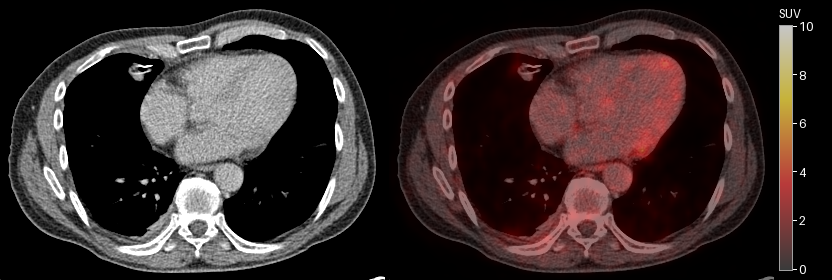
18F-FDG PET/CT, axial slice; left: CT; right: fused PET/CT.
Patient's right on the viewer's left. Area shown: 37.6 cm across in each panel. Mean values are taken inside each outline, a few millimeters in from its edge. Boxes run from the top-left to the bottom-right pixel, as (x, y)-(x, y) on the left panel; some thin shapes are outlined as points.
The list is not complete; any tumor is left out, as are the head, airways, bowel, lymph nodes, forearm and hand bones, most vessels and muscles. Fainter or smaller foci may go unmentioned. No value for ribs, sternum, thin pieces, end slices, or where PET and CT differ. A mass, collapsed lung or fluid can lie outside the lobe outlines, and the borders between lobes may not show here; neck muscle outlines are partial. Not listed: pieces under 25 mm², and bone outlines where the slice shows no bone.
The slice passes through the chest.
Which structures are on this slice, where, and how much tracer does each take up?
Outlined structures:
- Lower lobe of the left lung: (225, 128)-(335, 241); mean SUV 0.5
- Lower lobe of the right lung: (74, 148)-(184, 239); mean SUV 0.8
- Middle lobe of the right lung: (63, 54)-(162, 179); mean SUV 0.5
- Upper lobe of the left lung: outline (248, 35) (302, 43) (321, 57) (335, 91) (333, 128) (300, 128) (272, 141) (296, 105) (299, 75) (294, 65) (275, 51) (226, 47); mean SUV 0.4
- Heart muscle: outline (262, 54) (285, 57) (298, 75) (298, 90) (287, 121) (270, 142) (254, 153) (242, 153) (239, 149) (259, 139) (283, 107) (289, 84) (286, 69) (276, 61) (260, 62) (248, 72) (230, 104) (208, 107) (208, 103) (235, 72) (255, 55); mean SUV 2.2
- Left atrium: (177, 125)-(239, 162); mean SUV 1.4
- Right atrium: (139, 83)-(187, 144); mean SUV 1.5
- Left ventricle: (205, 62)-(288, 147); mean SUV 2.0
- Right ventricle: (174, 52)-(254, 105); mean SUV 1.4
- Aorta: (214, 163)-(242, 191); mean SUV 1.8
- Left paraspinal muscles: (203, 243)-(244, 262); mean SUV 0.9
- Right paraspinal muscles: (155, 242)-(191, 262); mean SUV 1.1
- Right scapula: (44, 167)-(64, 198)
- Sternum: (176, 35)-(210, 52)
- Vertebrae (parts of two levels): outline (191, 179) (205, 180) (218, 189) (215, 205) (211, 191) (198, 184) (192, 185) (184, 192) (182, 205) (186, 214) (213, 217) (216, 228) (213, 235) (206, 233) (208, 222) (202, 218) (187, 223) (188, 235) (179, 233) (182, 212) (175, 202) (177, 192) (183, 180) and (185, 236)-(208, 248) and (165, 243)-(171, 250)
- Right ribs: (77, 51)-(105, 71) and (55, 83)-(64, 101) and (54, 109)-(62, 130) and (60, 146)-(67, 168) and (71, 192)-(88, 225) and outline (173, 216) (178, 225) (158, 250) (142, 255) (120, 250) (123, 246) (142, 245) (154, 240) (169, 226)
- Left ribs: (309, 40)-(327, 58) and (334, 79)-(344, 102) and (336, 125)-(342, 150) and (314, 180)-(333, 221) and outline (220, 215) (227, 227) (241, 239) (279, 247) (263, 252) (240, 250) (218, 227)